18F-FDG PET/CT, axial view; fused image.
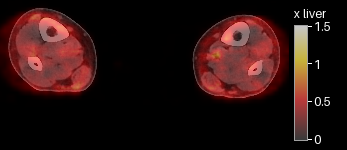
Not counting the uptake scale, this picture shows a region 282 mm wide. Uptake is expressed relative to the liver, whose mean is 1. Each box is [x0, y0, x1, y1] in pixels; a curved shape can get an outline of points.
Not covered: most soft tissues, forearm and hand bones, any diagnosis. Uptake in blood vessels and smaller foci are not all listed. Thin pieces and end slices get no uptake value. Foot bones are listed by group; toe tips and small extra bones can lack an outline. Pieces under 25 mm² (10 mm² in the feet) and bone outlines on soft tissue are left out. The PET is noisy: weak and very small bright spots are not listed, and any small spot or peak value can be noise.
The slice passes through the lower legs.
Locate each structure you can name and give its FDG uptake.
Structures:
- Left fibula: [249, 59, 263, 75]
- Right fibula: [27, 56, 42, 69]
- Left tibia: [221, 21, 249, 46]; about 0.3 x liver
- Right tibia: [38, 16, 68, 41]; about 0.4 x liver